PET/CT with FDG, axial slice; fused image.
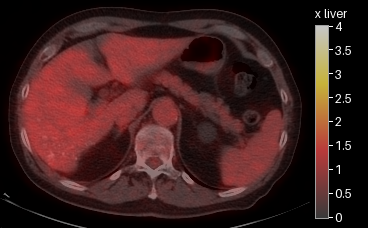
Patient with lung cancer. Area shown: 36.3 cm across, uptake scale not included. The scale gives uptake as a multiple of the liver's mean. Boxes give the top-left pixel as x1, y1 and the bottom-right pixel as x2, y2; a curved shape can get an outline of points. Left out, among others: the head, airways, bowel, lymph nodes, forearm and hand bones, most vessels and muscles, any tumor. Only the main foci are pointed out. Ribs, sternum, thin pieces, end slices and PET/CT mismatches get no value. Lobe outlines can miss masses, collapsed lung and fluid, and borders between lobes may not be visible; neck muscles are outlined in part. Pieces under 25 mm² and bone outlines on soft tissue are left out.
The slice passes through the abdomen.
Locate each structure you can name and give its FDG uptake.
On this slice:
Right adrenal gland: x1=113 y1=126 x2=125 y2=138
Left kidney: x1=201 y1=126 x2=210 y2=140
Liver: x1=24 y1=32 x2=192 y2=171; here 1.1 times the whole liver's mean
Pancreas: outline 161,72 177,76 184,85 190,86 199,94 207,93 214,101 221,100 221,104 228,108 228,115 242,123 242,129 235,134 225,130 216,115 202,111 181,94 172,92 164,85 160,80; mean uptake 0.6 times the liver's
Spleen: x1=220 y1=109 x2=281 y2=185; mean uptake 0.8 times the liver's
Stomach: x1=179 y1=35 x2=226 y2=74; mean uptake 0.3 times the liver's
Aorta: x1=152 y1=98 x2=177 y2=125; mean uptake 0.9 times the liver's
Inferior vena cava: x1=114 y1=105 x2=136 y2=125; mean uptake 1.0 times the liver's
Portal and splenic vein: x1=88 y1=99 x2=107 y2=112
Left deep back muscles: x1=158 y1=180 x2=211 y2=205; mean uptake 0.3 times the liver's
Right deep back muscles: x1=95 y1=177 x2=147 y2=201; mean uptake 0.3 times the liver's
Vertebrae (parts of two levels): x1=131 y1=127 x2=178 y2=178 and x1=149 y1=188 x2=156 y2=198; mean uptake 0.6 times the liver's
Right ribs: x1=41 y1=49 x2=49 y2=59 and x1=22 y1=84 x2=27 y2=98 and x1=21 y1=129 x2=30 y2=150 and x1=110 y1=171 x2=120 y2=179 and x1=60 y1=180 x2=86 y2=190
Left ribs: x1=281 y1=89 x2=286 y2=102 and x1=279 y1=131 x2=286 y2=147 and x1=182 y1=172 x2=192 y2=183 and x1=218 y1=187 x2=245 y2=196